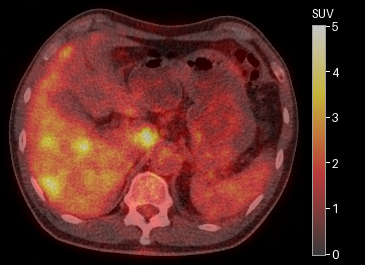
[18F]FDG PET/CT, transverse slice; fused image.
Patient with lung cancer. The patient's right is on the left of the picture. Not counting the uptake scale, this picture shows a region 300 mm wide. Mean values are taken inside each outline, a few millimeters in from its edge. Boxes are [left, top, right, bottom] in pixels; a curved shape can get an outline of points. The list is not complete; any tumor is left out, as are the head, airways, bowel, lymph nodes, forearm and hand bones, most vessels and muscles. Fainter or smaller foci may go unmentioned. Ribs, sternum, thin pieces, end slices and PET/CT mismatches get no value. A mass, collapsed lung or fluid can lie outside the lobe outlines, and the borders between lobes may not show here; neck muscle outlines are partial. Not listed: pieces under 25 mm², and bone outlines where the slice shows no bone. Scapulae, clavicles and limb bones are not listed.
Abdominal level.
The liver is at [26, 32, 156, 214], SUVmean 1.9. Spleen, [189, 152, 273, 219], SUVmean 1.8. Stomach [129, 50, 255, 172]: SUVmean 1.2. Aorta, [151, 147, 181, 174], SUVmean 1.8. The inferior vena cava is at [131, 143, 145, 155]. Portal and splenic vein: [103, 121, 128, 134]. Left deep back muscles, [153, 221, 210, 243], SUVmean 0.7. Right deep back muscles [88, 220, 139, 240]: SUVmean 0.7. The vertebrae (parts of two levels) are at [124, 172, 171, 223] and [127, 220, 166, 243], SUVmean 2.0. Right ribs at [25, 87, 30, 102] and [19, 130, 25, 149] and [31, 178, 44, 199] and [62, 215, 79, 222]. Left ribs: [276, 69, 282, 78] and [283, 107, 287, 122] and [276, 149, 282, 166] and [246, 195, 262, 212] and [200, 224, 219, 229].
Further areas of uptake in the abdomen or pelvis: [143, 131, 151, 142], [47, 180, 53, 188] and [81, 144, 87, 149]; brightest of these: peak SUV 4.7 in this picture.